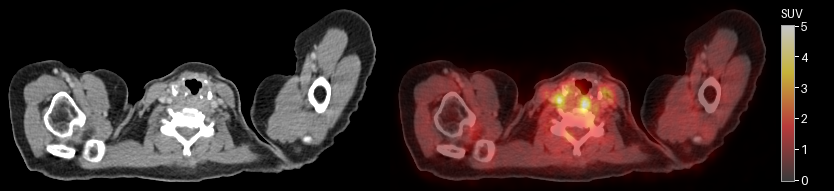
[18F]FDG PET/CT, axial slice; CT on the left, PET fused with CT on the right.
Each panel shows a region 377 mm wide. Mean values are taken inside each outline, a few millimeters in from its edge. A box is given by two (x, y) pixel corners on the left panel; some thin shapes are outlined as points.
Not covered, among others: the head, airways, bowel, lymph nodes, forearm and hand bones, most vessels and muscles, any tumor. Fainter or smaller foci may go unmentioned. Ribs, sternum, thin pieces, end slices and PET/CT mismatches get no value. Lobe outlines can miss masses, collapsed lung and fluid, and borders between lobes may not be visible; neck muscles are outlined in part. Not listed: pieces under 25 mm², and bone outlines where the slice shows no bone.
Level of the middle cervical spine.
Outlined structures:
- Left deep back muscles (part): (194, 141)-(213, 158); SUVmean 1.3
- Right deep back muscles (part): (155, 139)-(177, 156); SUVmean 1.5
- Right clavicle: (84, 140)-(105, 160); SUVmean 1.0
- Left humerus: (309, 77)-(330, 113); SUVmean 0.8
- Right humerus: (44, 91)-(84, 140); SUVmean 0.7
- Left scapula: (304, 137)-(310, 142)
- Right scapula: (48, 141)-(74, 158); SUVmean 0.8
- Cervical vertebrae (parts of two levels): (184, 108)-(196, 113) and outline (169, 110) (186, 117) (203, 114) (202, 123) (206, 127) (213, 122) (213, 133) (198, 136) (189, 145) (187, 155) (176, 136) (161, 130) (163, 119) (167, 122) (174, 120)
There is a focus of increased uptake in the middle of the neck, near the midline, next to the spine (peak above SUV 5, the top of the scale), at (190, 98)-(199, 109). Focal uptake in the middle of the neck, right of the midline, in front of the spine, at (165, 95)-(173, 105): peak SUV 4.6 in this picture. At the edge of a vertebra, degenerative change or muscle can take up FDG; infection, inflammation or a tumor can look the same.